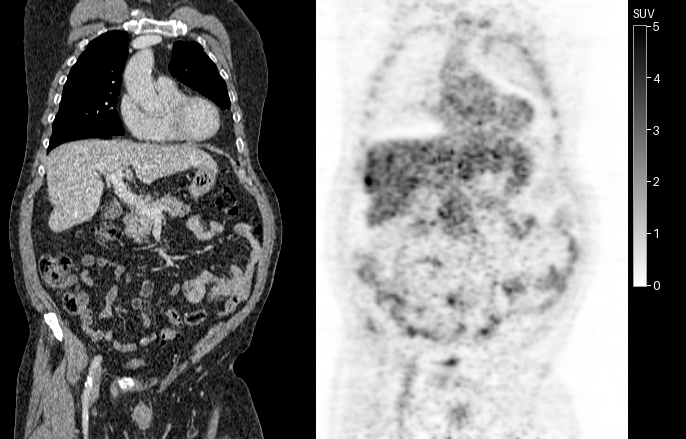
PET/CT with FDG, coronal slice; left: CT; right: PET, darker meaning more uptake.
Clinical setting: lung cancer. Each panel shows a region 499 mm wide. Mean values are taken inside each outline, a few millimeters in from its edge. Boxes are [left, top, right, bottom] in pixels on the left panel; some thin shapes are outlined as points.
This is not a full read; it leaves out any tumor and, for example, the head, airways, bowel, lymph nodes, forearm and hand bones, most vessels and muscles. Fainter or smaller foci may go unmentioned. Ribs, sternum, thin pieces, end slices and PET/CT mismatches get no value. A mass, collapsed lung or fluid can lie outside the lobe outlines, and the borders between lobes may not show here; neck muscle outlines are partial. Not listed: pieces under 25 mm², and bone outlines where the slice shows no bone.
The plane lies in the middle of the trunk.
Urinary bladder [129, 358, 143, 369]: peak SUV 4.1 in this picture. Gallbladder [102, 203, 119, 218]: SUVmean 1.4. Liver, [46, 139, 217, 232], SUVmean 2.7 outside the focus. Right lower lobe [48, 129, 111, 151]: SUVmean 0.3. Right middle lobe, [52, 92, 123, 134], SUVmean 0.5. Left upper lobe [169, 41, 229, 108]: SUVmean 0.6. The right upper lobe is at [62, 30, 128, 98], SUVmean 0.4. Pancreas, [124, 208, 153, 243] and [150, 195, 189, 217], SUVmean 2.0. The stomach is at [188, 167, 215, 198], SUVmean 2.4. Myocardium [164, 94, 219, 140]: SUVmean 1.9. Right atrium, [119, 94, 154, 140], SUVmean 1.7. The left ventricle is at [183, 103, 215, 134], SUVmean 1.9. Right ventricle, [152, 113, 179, 142], SUVmean 2.2. Aorta, [124, 49, 160, 112], SUVmean 1.8. Right external iliac or femoral artery, outline 97,355 100,356 100,359 93,370 91,389 87,399 83,399 82,394 87,375 92,360, SUVmean 1.3. The right femoral vein is at [92, 368, 100, 395], SUVmean 1.2. Portal and splenic vein outline 115,171 121,171 121,181 129,191 135,193 144,203 150,204 153,208 161,208 159,218 153,218 150,215 141,213 132,203 124,202 118,196 112,182 104,175 104,173 114,173: SUVmean 2.0. Junction of the right ventricular outflow tract and the main pulmonary artery, [155, 77, 182, 106], SUVmean 2.1. Right iliopsoas, [63, 328, 87, 384], SUVmean 0.7. The right ilium is at [44, 311, 62, 339], SUVmean 1.8. The right pubic bone near the pubic tubercle is at [119, 377, 132, 387]. Right clavicle at [132, 11, 135, 14]. Sternum: [138, 19, 175, 35]. The right ribs are at [124, 21, 137, 33] and [98, 30, 106, 35] and [80, 39, 87, 48] and [68, 56, 75, 65] and [60, 77, 65, 83] and [54, 94, 60, 104] and [48, 114, 53, 121] and [43, 139, 48, 147] and [38, 165, 43, 173]. Left ribs at [175, 23, 185, 35] and [197, 38, 204, 46] and [208, 53, 215, 61] and [220, 69, 227, 78] and [229, 92, 234, 102] and [233, 114, 239, 121] and [236, 137, 242, 149].
Focal uptake in the liver, at [49, 176, 56, 185]: peak above SUV 5, the top of the scale.